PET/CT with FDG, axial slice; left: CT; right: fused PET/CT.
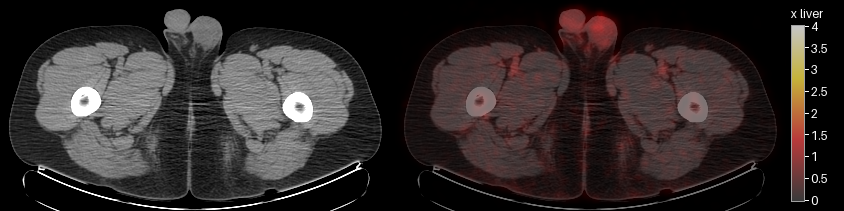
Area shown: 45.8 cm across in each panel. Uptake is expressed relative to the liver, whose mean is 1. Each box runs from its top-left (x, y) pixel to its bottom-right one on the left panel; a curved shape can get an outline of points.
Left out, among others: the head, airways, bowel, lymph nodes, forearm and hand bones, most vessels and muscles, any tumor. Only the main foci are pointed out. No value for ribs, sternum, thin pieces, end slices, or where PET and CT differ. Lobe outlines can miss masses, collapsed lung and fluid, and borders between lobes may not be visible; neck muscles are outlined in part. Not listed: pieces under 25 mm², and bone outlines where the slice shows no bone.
Upper thighs.
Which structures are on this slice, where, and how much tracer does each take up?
The left gluteus maximus is at (249, 131) to (309, 176), mean uptake 0.2 times the liver's. The right gluteus maximus is at (69, 128) to (142, 175), mean uptake 0.2 times the liver's. Left femur, (283, 92) to (312, 122), mean uptake 0.3 times the liver's. The right femur is at (71, 86) to (100, 115), mean uptake 0.3 times the liver's.